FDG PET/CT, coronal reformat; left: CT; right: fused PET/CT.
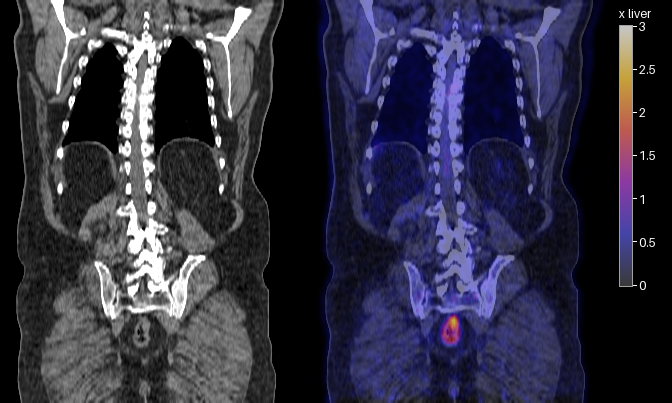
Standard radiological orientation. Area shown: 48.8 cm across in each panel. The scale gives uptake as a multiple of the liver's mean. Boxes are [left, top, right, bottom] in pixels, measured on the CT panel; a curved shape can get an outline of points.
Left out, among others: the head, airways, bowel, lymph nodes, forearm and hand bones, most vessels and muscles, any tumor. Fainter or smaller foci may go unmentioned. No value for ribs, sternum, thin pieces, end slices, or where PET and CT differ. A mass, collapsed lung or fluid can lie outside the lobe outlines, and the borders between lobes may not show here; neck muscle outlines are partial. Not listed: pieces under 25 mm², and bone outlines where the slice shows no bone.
The plane lies in the back part of the trunk.
Outlined structures:
Left lower lobe: [155, 37, 213, 152]; mean uptake 0.2 times the liver's
Right lower lobe: [65, 47, 121, 152]; mean uptake 0.3 times the liver's
Left deep back muscles: [150, 3, 171, 36]; mean uptake 0.4 times the liver's
Right deep back muscles: [100, 237, 131, 277] and [122, 9, 143, 40]; mean uptake 0.4 times the liver's
Left gluteus maximus: [169, 294, 248, 402]; mean uptake 0.3 times the liver's
Right gluteus maximus: [46, 287, 117, 402]; mean uptake 0.3 times the liver's
Left gluteus medius: [188, 262, 220, 302]; mean uptake 0.3 times the liver's
Right gluteus medius: [82, 262, 99, 296]; mean uptake 0.3 times the liver's
Left psoas: [158, 187, 169, 208]
Left ilium: outline 188,256 204,256 204,258 197,262 197,265 191,269 188,275 184,308 182,309 182,315 177,318 176,315 172,315 174,302 172,287 174,281 177,281 180,277 180,269 183,268; mean uptake 0.6 times the liver's
Right ilium: [95, 262, 115, 315]; mean uptake 0.6 times the liver's
Sacrum: [111, 275, 172, 318]; mean uptake 0.5 times the liver's
Left scapula: outline 236,9 248,9 249,15 239,25 237,33 231,37 227,47 230,81 229,105 231,109 229,118 227,56 223,44 210,40 208,34 213,34 214,37 224,37 229,28 232,27; mean uptake 0.4 times the liver's
Right scapula: outline 51,0 63,0 64,21 66,27 73,34 86,31 82,36 73,36 72,40 69,41 66,58 61,69 58,93 57,84 65,52 66,37
Vertebrae (parts of 17 levels): [144, 12, 149, 18] and [144, 22, 148, 27] and [163, 25, 167, 33] and [142, 31, 151, 43] and [126, 34, 161, 52] and [128, 53, 140, 61] and [148, 53, 153, 61] and [131, 66, 136, 80] and [144, 69, 150, 83] and [128, 84, 135, 99] and [139, 84, 149, 99] and [127, 100, 135, 108] and [139, 100, 147, 111] and [126, 112, 132, 124] and [139, 112, 146, 127] and [125, 125, 130, 136] and [140, 128, 146, 140] and [125, 141, 130, 155] and [141, 144, 148, 158] and [143, 159, 151, 177] and [125, 162, 130, 174] and [145, 181, 150, 193] and [126, 184, 130, 193] and [117, 200, 135, 218] and [147, 203, 154, 211] and [127, 219, 167, 252] and [128, 241, 132, 252] and outline 156,241 160,241 162,250 162,252 156,253 156,258 158,259 157,268 153,268 152,262 148,258 144,258 140,265 136,265 135,268 133,262 139,258 142,250 148,250 149,253 155,252 and [168, 247, 171, 252] and [159, 259, 165, 271] and [128, 266, 157, 280]; mean uptake 0.5 times the liver's
Right ribs: [102, 28, 125, 36] and [88, 41, 100, 49] and [117, 47, 126, 55] and [79, 56, 87, 68] and [124, 62, 130, 74] and [74, 78, 80, 86] and [124, 78, 129, 90] and [122, 94, 126, 102] and [69, 97, 74, 108] and [121, 106, 125, 118] and [62, 122, 67, 133] and [119, 125, 123, 133] and [58, 147, 61, 158] and [119, 147, 122, 152] and [58, 184, 61, 193]
Left ribs: [163, 37, 170, 49] and [196, 41, 205, 52] and [155, 53, 160, 61] and [204, 59, 209, 71] and [151, 66, 156, 77] and [207, 78, 212, 90] and [150, 84, 152, 90] and [208, 97, 213, 108] and [150, 97, 152, 102] and [148, 109, 151, 118] and [211, 116, 216, 127] and [149, 125, 151, 133] and [216, 137, 220, 146] and [150, 144, 152, 152] and [220, 159, 224, 168] and [151, 166, 154, 168] and [220, 184, 223, 193]
There is increased uptake outside the named organs at [142, 319, 146, 324] (peak uptake 2.5 times the liver's mean).